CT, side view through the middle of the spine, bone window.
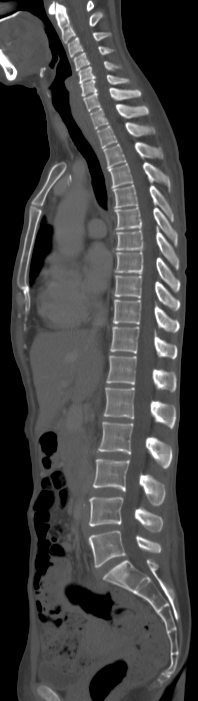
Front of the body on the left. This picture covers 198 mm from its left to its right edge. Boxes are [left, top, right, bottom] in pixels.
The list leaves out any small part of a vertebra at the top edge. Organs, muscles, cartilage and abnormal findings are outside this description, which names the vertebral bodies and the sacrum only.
C2: [56, 3, 74, 42] (with the dens). The C3 vertebra is at [67, 40, 80, 53]. The C4 vertebra is at [75, 55, 86, 66]. The C5 vertebra is at [80, 69, 91, 79]. The C6 vertebra is at [81, 82, 94, 93]. C7: [86, 96, 98, 108]. The T1 vertebra is at [92, 112, 105, 125]. The T2 vertebra is at [98, 128, 115, 144]. T3: [105, 147, 123, 165]. T4: [111, 165, 132, 185]. T5: [114, 187, 136, 206]. The T6 vertebra is at [117, 210, 140, 228]. T7: [117, 232, 141, 249]. T8 at [117, 253, 141, 272]. T9 at [116, 276, 140, 296]. T10 at [114, 301, 140, 323]. T11 at [111, 327, 138, 351]. The T12 vertebra is at [108, 357, 136, 383]. The L1 vertebra is at [105, 388, 133, 416]. The L2 vertebra is at [100, 423, 132, 452]. L3 at [95, 459, 127, 487]. L4 at [91, 498, 122, 525]. L5: [89, 531, 123, 564]. Sacrum and coccyx: [102, 559, 177, 686].